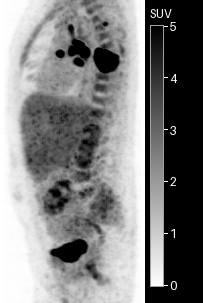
MIP of an FDG PET scan, lateral view, front of the body on the left, shoulders to thighs, in inverted gray scale.
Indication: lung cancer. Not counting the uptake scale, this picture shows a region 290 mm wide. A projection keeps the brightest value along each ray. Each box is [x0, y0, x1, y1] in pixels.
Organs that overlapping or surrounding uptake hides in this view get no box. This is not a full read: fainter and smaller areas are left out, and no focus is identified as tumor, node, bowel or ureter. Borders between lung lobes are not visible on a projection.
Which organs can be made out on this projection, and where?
Liver, [19, 89, 105, 185], projected value about SUV 3.2. The urinary bladder is at [49, 238, 88, 263], peak above SUV 5, the top of the scale. Kidney region, [65, 119, 106, 174], peak above SUV 5, the top of the scale.
Increased uptake at the level of the chest covers [92, 47, 120, 73] (peak above SUV 5, the top of the scale). Increased uptake at the level of the chest covers [67, 23, 91, 67] (peak above SUV 5, the top of the scale). Focal uptake at the level of the chest, at [54, 49, 65, 58]: peak above SUV 5, the top of the scale. A focus of increased uptake lies at the level of the chest, at [103, 21, 108, 26]; peak above SUV 5, the top of the scale.
Further increased uptake at [48, 197, 68, 213], [57, 179, 70, 191], [48, 188, 61, 198] and [86, 264, 94, 272] (brightest of these: peak above SUV 5, the top of the scale) lies outside the named organs, though on this projection it may overlap them.